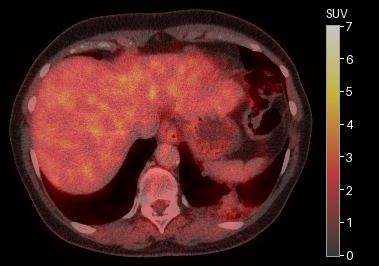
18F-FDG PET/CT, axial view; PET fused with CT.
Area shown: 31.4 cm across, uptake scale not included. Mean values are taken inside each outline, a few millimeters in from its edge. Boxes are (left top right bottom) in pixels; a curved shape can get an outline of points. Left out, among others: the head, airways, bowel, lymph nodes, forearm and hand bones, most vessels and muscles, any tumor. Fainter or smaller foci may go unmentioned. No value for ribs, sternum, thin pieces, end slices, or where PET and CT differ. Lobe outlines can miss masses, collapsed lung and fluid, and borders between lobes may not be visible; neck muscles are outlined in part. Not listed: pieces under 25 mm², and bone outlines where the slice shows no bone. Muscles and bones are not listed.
Lower chest and upper abdomen.
[{"structure": "liver", "location": "(32 54 243 177)", "uptake": "mean SUV 2.6"}, {"structure": "lower lobe of the left lung", "location": "(180 145 226 205) and outline 283,151 282,165 266,198 256,201 253,197 248,204 244,203 246,195 239,191 240,187 250,185 252,179 273,165", "uptake": "mean SUV 0.5"}, {"structure": "lower lobe of the right lung", "location": "outline 150,138 156,142 156,147 137,175 131,207 119,218 102,224 84,224 69,218 53,201 44,180 56,191 73,199 97,194 120,171 132,146", "uptake": "mean SUV 0.5"}, {"structure": "upper lobe of the left lung", "location": "(240 48 276 70)"}, {"structure": "spleen", "location": "(204 158 263 181)", "uptake": "mean SUV 1.8"}, {"structure": "stomach with its contents", "location": "(183 111 240 161)", "uptake": "mean SUV 1.7"}, {"structure": "aorta", "location": "(155 143 179 167)", "uptake": "mean SUV 1.9"}, {"structure": "IVC", "location": "(135 123 157 137)"}]